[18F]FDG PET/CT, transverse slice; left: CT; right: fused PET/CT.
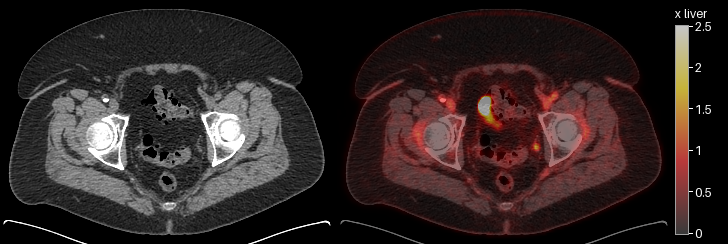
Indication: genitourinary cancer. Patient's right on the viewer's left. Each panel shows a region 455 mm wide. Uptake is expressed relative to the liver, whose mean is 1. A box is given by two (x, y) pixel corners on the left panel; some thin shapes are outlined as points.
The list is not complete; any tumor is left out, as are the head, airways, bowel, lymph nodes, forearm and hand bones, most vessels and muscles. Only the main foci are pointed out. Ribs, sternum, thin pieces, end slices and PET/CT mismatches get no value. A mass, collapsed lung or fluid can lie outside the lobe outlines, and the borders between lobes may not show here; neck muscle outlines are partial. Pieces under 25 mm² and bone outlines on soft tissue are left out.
The slice passes through the pelvis.
| Structure | Location | Uptake |
|---|---|---|
| left external iliac or femoral artery | (215, 91)-(221, 99) | - |
| right external iliac or femoral artery | (102, 95)-(107, 102) | - |
| left external iliac or femoral vein | (206, 96)-(215, 108) | - |
| right external iliac or femoral vein | (108, 98)-(118, 109) | - |
| left gluteus maximus | outline (279, 147) (285, 152) (286, 164) (278, 174) (223, 197) (202, 209) (194, 211) (187, 209) (189, 199) (211, 179) (235, 167) (260, 160) | mean uptake 0.3 times the liver's |
| right gluteus maximus | outline (53, 158) (68, 165) (119, 179) (149, 201) (150, 211) (146, 214) (115, 199) (55, 180) (48, 169) (49, 162) | mean uptake 0.2 times the liver's |
| left gluteus medius | (251, 109)-(275, 158) | mean uptake 0.3 times the liver's |
| right gluteus medius | (49, 121)-(73, 161) | mean uptake 0.3 times the liver's |
| left gluteus minimus | (243, 107)-(259, 151) | mean uptake 0.4 times the liver's |
| right gluteus minimus | outline (67, 132) (72, 134) (74, 139) (91, 155) (91, 158) (83, 157) (69, 146) (65, 138) | mean uptake 0.4 times the liver's |
| left iliopsoas | (216, 91)-(243, 112) | mean uptake 0.3 times the liver's |
| right iliopsoas | (82, 98)-(105, 114) | mean uptake 0.3 times the liver's |
| left ilium and acetabulum | (200, 111)-(244, 166) | mean uptake 0.2 times the liver's |
| right hip bone around the acetabulum | (91, 114)-(128, 170) | mean uptake 0.4 times the liver's |
| coccyx or lowest sacrum | (163, 202)-(175, 209) | - |
| left femur | (220, 120)-(242, 140) | mean uptake 0.1 times the liver's |
| right femur | (86, 121)-(112, 149) | mean uptake 0.2 times the liver's |
There is also increased uptake at (141, 96)-(153, 115) (peak above 2.5 times the liver's mean, the top of the scale).